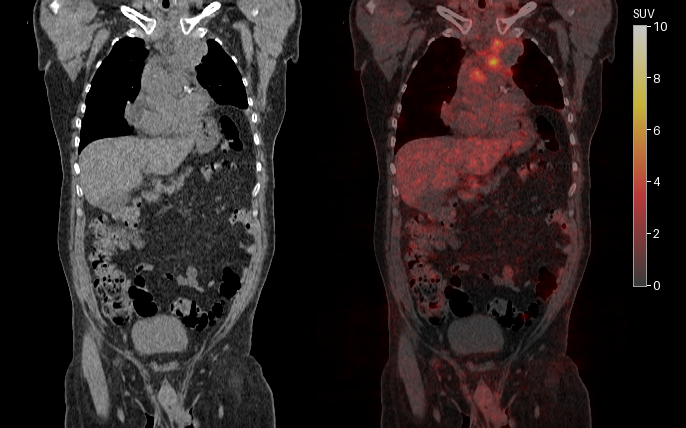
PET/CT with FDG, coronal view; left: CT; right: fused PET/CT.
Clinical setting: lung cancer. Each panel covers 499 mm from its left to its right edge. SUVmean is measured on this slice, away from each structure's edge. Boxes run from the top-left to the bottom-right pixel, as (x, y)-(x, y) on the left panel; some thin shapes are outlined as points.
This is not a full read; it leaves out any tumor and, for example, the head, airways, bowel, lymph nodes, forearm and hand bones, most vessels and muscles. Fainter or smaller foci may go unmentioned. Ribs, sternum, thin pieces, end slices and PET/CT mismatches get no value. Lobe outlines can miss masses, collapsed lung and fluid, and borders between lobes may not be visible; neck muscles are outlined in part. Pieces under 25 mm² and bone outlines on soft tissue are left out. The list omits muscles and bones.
The plane lies in the middle of the trunk.
| Structure | Location | Uptake |
|---|---|---|
| urinary bladder | (164, 325)-(183, 348) | peak SUV 0.6 in this picture |
| gallbladder | (98, 193)-(128, 211) | SUVmean 0.7 |
| liver | (79, 137)-(195, 205) | SUVmean 1.8 |
| right lower lobe | outline (101, 130) (121, 131) (125, 134) (100, 136) (79, 147) (80, 137) (93, 131) | - |
| right middle lobe | (80, 81)-(137, 136) | SUVmean 0.4 |
| left upper lobe | (199, 39)-(246, 108) | SUVmean 0.3 |
| right upper lobe | (93, 38)-(146, 91) | SUVmean 0.4 |
| pancreas | outline (188, 167) (191, 170) (189, 174) (184, 176) (179, 189) (173, 190) (170, 194) (160, 192) (163, 186) (167, 186) (173, 180) (176, 180) (177, 176) | - |
| stomach | (195, 118)-(220, 153) | SUVmean 1.5 |
| left thyroid lobe | (168, 13)-(171, 18) | - |
| myocardium | outline (190, 90) (203, 90) (210, 98) (207, 110) (196, 121) (194, 121) (196, 116) (204, 106) (204, 99) (195, 95) (182, 102) (175, 100) (178, 94) (189, 92) and outline (167, 111) (174, 116) (176, 120) (183, 124) (192, 123) (185, 129) (175, 129) (169, 123) (166, 115) | SUVmean 1.0 |
| right atrium | (124, 90)-(154, 132) | SUVmean 1.3 |
| left ventricle | (168, 96)-(203, 123) | SUVmean 1.5 |
| right ventricle | (151, 111)-(179, 136) | SUVmean 1.3 |
| aorta | (141, 64)-(165, 100) | SUVmean 1.6 |
| main pulmonary artery | (169, 71)-(187, 95) | SUVmean 1.1 |
Increased uptake in the chest, left of the midline covers (161, 38)-(195, 74) (peak SUV 6.7 in this picture). There is a focus of increased uptake in the chest, near the midline, next to the aorta and the pulmonary artery (peak SUV 4.7 in this picture), at (158, 68)-(167, 82). There is a focus of increased uptake in the chest, left of the midline (peak SUV 2.6 in this picture), at (193, 41)-(198, 42).